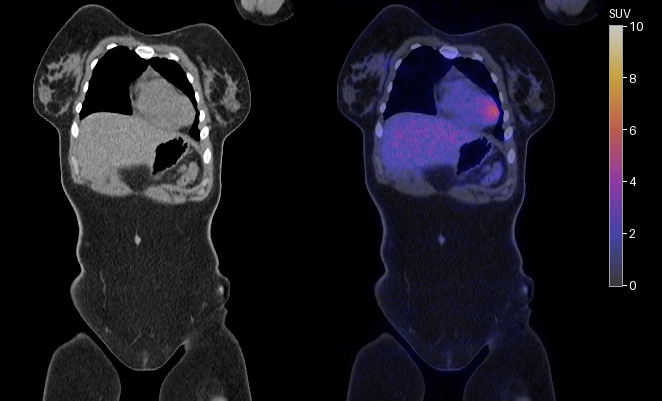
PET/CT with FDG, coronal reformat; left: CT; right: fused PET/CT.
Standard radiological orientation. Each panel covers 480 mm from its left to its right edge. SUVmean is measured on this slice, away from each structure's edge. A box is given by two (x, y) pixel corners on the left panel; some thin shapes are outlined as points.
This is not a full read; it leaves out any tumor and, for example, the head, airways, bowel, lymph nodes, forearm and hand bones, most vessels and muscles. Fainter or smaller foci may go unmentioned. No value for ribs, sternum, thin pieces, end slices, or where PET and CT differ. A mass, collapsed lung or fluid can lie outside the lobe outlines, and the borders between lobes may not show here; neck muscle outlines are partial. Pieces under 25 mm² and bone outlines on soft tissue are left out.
The plane lies in the front part of the trunk.
| Structure | Location | Uptake |
|---|---|---|
| liver | (77, 112)-(176, 179) | SUVmean about 2.4 |
| left lower lobe | (194, 137)-(198, 138) | - |
| right middle lobe | (80, 71)-(137, 117) | SUVmean about 0.5 |
| left upper lobe | outline (150, 58) (172, 60) (181, 67) (194, 94) (195, 106) (186, 93) (150, 65) (148, 61) and (190, 112)-(199, 136) | SUVmean about 0.6 |
| right upper lobe | (93, 47)-(146, 74) | SUVmean about 0.5 |
| stomach | (149, 135)-(189, 171) | SUVmean about 0.8 |
| myocardium | (173, 96)-(194, 125) | peak SUV 5.7 in this picture |
| left ventricle | (182, 109)-(189, 121) | - |
| right ventricle | (136, 77)-(178, 126) | SUVmean about 2.0 |
| sternum | (136, 45)-(153, 59) | - |
| right ribs | (107, 45)-(114, 50) and (91, 60)-(97, 68) and (84, 82)-(87, 91) and (76, 103)-(81, 111) and (71, 124)-(76, 136) | - |
| left ribs | (170, 54)-(177, 61) and (187, 73)-(192, 81) and (195, 94)-(198, 102) and (200, 111)-(203, 121) and (201, 127)-(207, 138) and (204, 150)-(209, 162) | - |